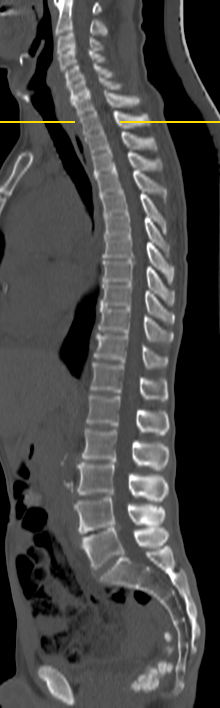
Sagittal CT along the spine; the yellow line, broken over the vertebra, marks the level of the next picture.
The slice is at T1.
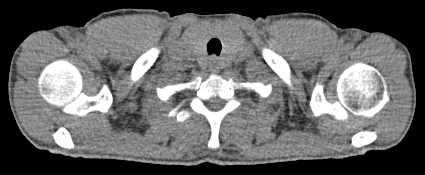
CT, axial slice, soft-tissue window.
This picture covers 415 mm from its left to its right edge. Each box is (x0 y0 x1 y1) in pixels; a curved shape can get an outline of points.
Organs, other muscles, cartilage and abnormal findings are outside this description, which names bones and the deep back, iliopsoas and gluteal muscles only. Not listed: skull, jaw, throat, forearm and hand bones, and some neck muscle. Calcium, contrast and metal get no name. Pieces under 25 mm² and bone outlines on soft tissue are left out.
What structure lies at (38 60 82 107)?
Right humerus.
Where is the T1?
Outline 193,100 198,100 210,112 221,111 230,102 240,102 221,118 217,134 218,147 208,147 211,125 203,113 191,108 and (196 75 233 99).
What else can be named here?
Right paraspinal muscles: (178 115 208 145)
Part of T2: (176 111 187 121)
Left paraspinal muscles: (221 112 251 146)
Right clavicle: (130 47 159 83)
Left rib 1: (240 83 269 96)
Left humerus: (337 63 387 117)
Left scapula: (310 85 351 119) and (352 131 376 146)
Right rib 2: (170 107 178 114)
Right scapula: (61 85 111 115) and (53 128 72 148)
Right rib 1: outline 197,79 198,81 194,88 178,90 165,100 158,95 158,89 165,89 166,86 185,85
Left clavicle: (263 49 291 85)